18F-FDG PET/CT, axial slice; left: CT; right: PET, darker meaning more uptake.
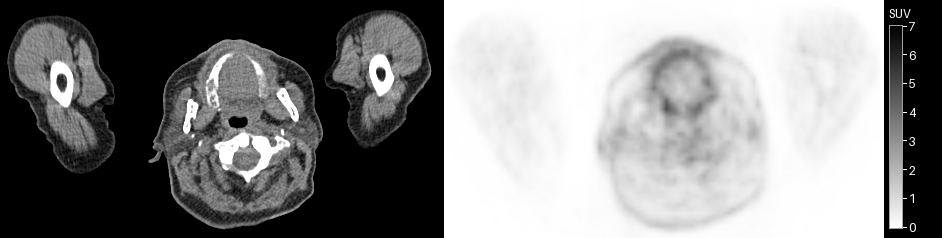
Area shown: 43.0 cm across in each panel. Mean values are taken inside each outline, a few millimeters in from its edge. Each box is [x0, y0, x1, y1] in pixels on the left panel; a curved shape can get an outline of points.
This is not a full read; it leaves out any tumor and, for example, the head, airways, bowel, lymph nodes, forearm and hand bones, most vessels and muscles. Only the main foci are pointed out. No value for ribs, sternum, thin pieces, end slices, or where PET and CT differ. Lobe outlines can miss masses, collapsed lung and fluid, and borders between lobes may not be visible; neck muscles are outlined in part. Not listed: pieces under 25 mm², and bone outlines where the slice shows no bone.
Level of the upper cervical spine.
[{"structure": "left humerus", "location": "[370, 53, 393, 94]", "uptake": "SUVmean about 0.3"}, {"structure": "right humerus", "location": "[50, 60, 72, 106]", "uptake": "SUVmean about 0.5"}, {"structure": "cervical vertebrae (parts of two levels)", "location": "outline 241,134 245,134 235,140 237,148 232,152 231,161 226,163 228,168 222,167 219,151 215,145 219,142 228,142 and [238, 135, 248, 145] and outline 253,137 268,138 272,148 278,142 275,137 283,138 289,145 273,151 268,164 247,181 239,172 252,171 262,156 253,145", "uptake": "SUVmean about 1.9"}]
Increased uptake at the level of the upper neck, over 4 cm in front of the spine covers [206, 43, 261, 118] (peak SUV 4.9 in this picture). There is a focus of increased uptake at the level of the upper neck, near the midline, in front of the spine (peak SUV 3.9 in this picture), at [242, 93, 271, 120]. Focal uptake at the level of the upper neck, over 4 cm in front of the spine, at [258, 75, 269, 90]: peak SUV 3.6 in this picture.